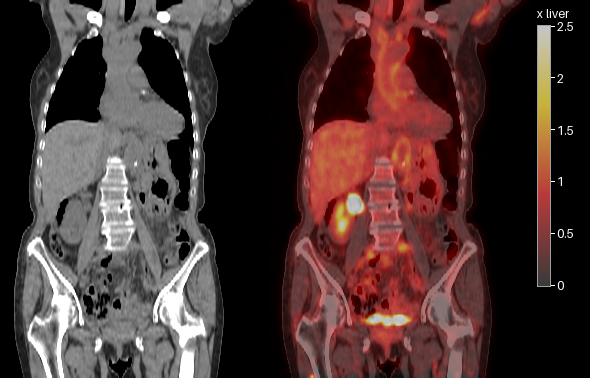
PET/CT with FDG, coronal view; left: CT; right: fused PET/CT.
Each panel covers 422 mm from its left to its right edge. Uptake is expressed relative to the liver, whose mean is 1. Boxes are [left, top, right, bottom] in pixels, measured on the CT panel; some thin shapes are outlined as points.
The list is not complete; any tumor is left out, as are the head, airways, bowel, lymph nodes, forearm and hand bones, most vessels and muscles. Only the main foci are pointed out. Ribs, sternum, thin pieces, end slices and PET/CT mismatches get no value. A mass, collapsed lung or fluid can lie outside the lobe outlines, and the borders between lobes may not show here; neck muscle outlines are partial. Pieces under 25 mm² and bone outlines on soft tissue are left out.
The plane lies in the middle of the trunk.
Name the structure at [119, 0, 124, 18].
Right lobe of the thyroid.
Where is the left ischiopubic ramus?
At [135, 337, 142, 349].
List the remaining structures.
Left iliac vein: [128, 241, 134, 249]
Liver: [42, 119, 120, 221]; mean uptake on this slice 1.0 times the whole liver's mean
Lower lobe of the left lung: [180, 122, 193, 146]
Upper lobe of the right lung: [56, 37, 105, 86]; about 0.2 x liver
Right iliac artery: [92, 256, 101, 261] and [82, 275, 86, 277]
Right ventricle: [130, 122, 136, 127]
Stomach with its contents: [143, 141, 175, 196]; about 0.8 x liver
IVC: [104, 125, 117, 133] and [96, 169, 98, 174]
Right ribs: [88, 31, 97, 40] and [72, 50, 74, 55] and [59, 69, 62, 77] and [50, 84, 54, 93] and [45, 103, 47, 111] and [42, 122, 45, 130] and [40, 141, 43, 149] and [37, 156, 41, 165]
Left iliopsoas muscle: outline 133,206 137,206 139,218 145,225 152,241 161,271 166,272 167,269 175,269 185,259 182,268 168,281 166,286 161,287 161,290 158,290 156,286 138,240 and [176, 337, 178, 343]; about 0.3 x liver
Left iliac artery: [134, 244, 138, 249] and [153, 278, 155, 286]
Right iliopsoas muscle: outline 95,197 98,197 98,240 86,268 82,269 75,283 69,283 59,269 55,268 52,259 63,262 63,265 68,266 69,269 76,268 83,231; about 0.3 x liver
Portal or splenic vein: [142, 172, 151, 186]
Left gluteus minimus: [186, 266, 198, 311]; about 0.3 x liver
Left ventricle: [134, 103, 177, 133]; about 0.7 x liver
Vertebrae (parts of five levels): [110, 156, 120, 165] and [102, 166, 126, 183] and [100, 184, 128, 205] and [102, 206, 132, 227] and [103, 228, 133, 249]; about 0.6 x liver
Left iliac bone and acetabulum: outline 199,241 202,244 206,244 207,249 191,266 182,287 182,299 179,302 176,299 171,299 166,305 158,308 156,312 157,321 153,321 153,309 157,297 164,290 164,287 167,287 178,272 184,268; about 0.4 x liver
Left gluteus medius: [199, 256, 213, 308]; about 0.2 x liver
Heart muscle: outline 146,100 161,100 162,103 167,103 173,109 177,109 183,119 183,127 180,133 177,133 176,136 158,136 157,133 151,133 150,130 143,130 135,121 135,116 145,122 149,128 155,128 156,131 162,131 163,134 171,134 178,127 178,119 173,111 165,108 164,105 155,105 154,102 146,102
Right gluteus medius: [22, 256, 40, 324]; about 0.3 x liver
Right femur: [28, 303, 76, 377]; about 0.2 x liver
Bladder: [110, 316, 139, 324]; peak above the display maximum of 2.5 x liver
Pulmonary artery: [127, 66, 146, 86]; about 0.7 x liver
Right iliac bone and acetabulum: outline 36,237 40,237 52,265 58,269 62,277 72,287 81,309 82,324 79,324 78,316 68,305 52,305 53,287 50,283 48,272 33,252 30,252 29,255 29,244 31,241 35,241; about 0.4 x liver
Right gluteus minimus: [37, 266, 51, 318]
Left lobe of the thyroid: [133, 0, 139, 15]
Right atrium: [99, 91, 131, 127]; about 0.8 x liver
Left clavicle: [158, 12, 169, 21]
Left iliac or femoral vein: [152, 287, 155, 293]
Right kidney: [60, 200, 85, 243]; about 1.3 x liver
Right ischiopubic ramus: [95, 337, 101, 352]
Middle lobe of the right lung: [55, 84, 102, 115]; about 0.3 x liver
Lower lobe of the right lung: [45, 94, 98, 130]; about 0.2 x liver
Aorta: [108, 41, 141, 99] and [124, 137, 142, 168]; about 0.8 x liver
Right iliac vein: [97, 247, 104, 255] and [80, 278, 85, 286]
Left ribs: [154, 31, 162, 36] and [176, 50, 177, 58] and [184, 72, 186, 80] and [188, 91, 191, 99] and [192, 112, 194, 124] and [193, 131, 196, 140] and [193, 150, 196, 158] and [193, 169, 196, 177] and [191, 187, 194, 193]
Upper lobe of the left lung: [139, 28, 190, 124]; about 0.2 x liver
Left femur: [159, 300, 204, 377]; about 0.2 x liver
Right clavicle: [88, 12, 101, 27]
Increased uptake in or close to the bladder lies at [99, 316, 139, 324]; peak above the display maximum of 2.5 x liver. Increased uptake in or close to the right kidney lies at [71, 219, 77, 230]; peak above the display maximum of 2.5 x liver.
Further areas of uptake in the abdomen or pelvis: [79, 194, 95, 211]; peak above the display maximum of 2.5 x liver.